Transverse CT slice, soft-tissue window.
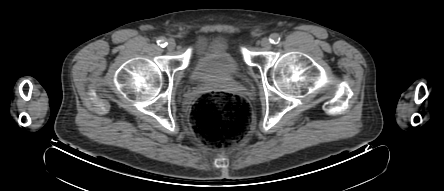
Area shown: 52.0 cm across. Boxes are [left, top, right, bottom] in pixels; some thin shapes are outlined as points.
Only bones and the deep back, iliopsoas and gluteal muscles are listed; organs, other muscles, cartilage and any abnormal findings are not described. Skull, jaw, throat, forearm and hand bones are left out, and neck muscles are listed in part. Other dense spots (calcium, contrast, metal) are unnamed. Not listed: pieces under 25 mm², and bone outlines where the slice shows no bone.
The slice passes through the pelvis.
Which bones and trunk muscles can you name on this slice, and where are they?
Structures:
Left acetabulum, superior pubic ramus and ischium: outline 244,50 279,53 278,59 266,71 267,82 298,97 301,102 267,130 263,129 266,98 262,78 259,70 246,62
Right acetabulum, superior pubic ramus and ischium: outline 187,50 190,53 186,66 177,71 172,79 169,102 174,123 172,131 152,116 138,110 135,104 152,97 165,85 166,74 157,70 154,58 178,56
Coccyx or lowest sacrum: [215, 158, 226, 166]
Left femur: [273, 52, 328, 98] and [325, 82, 351, 112]
Right femur: [114, 57, 161, 103]
Left gluteus maximus: outline 350,112 356,112 359,120 358,127 350,134 313,143 251,165 238,164 238,159 247,149 275,135 314,122 338,118
Right gluteus maximus: outline 84,112 126,124 141,133 159,135 170,143 196,152 204,166 195,168 176,164 91,138 82,132 79,125 79,118
Right gluteus medius: [72, 61, 97, 110]
Right gluteus minimus: [92, 73, 104, 99]
Left iliopsoas muscle: [283, 31, 314, 50]
Right iliopsoas muscle: [123, 35, 156, 54]